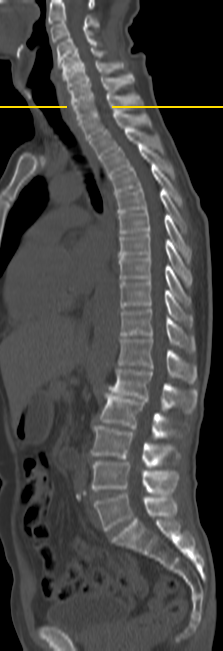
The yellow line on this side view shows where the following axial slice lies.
Level: T1.
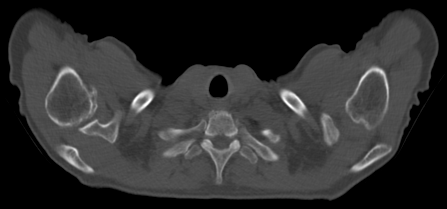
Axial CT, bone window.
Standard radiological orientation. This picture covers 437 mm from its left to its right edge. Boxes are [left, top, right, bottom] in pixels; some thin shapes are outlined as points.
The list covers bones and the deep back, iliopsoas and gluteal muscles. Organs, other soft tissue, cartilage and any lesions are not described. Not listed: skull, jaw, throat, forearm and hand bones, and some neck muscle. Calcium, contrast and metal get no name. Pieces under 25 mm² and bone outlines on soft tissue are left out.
Anatomy:
T1: [204, 112, 237, 136] and outline 203,140 220,150 226,149 229,144 239,144 239,148 226,160 220,172 220,183 217,183 214,160 201,146
Part of T2: [240, 146, 257, 163] and [184, 144, 200, 159] and [231, 140, 239, 145]
Left rib 1: [261, 129, 279, 142]
Left rib 2: outline 241,130 268,147 277,159 269,160 261,157 244,138
Right rib 1: [160, 125, 199, 139]
Right rib 2: [163, 138, 194, 156]
Left clavicle: [279, 89, 307, 118]
Right clavicle: [130, 89, 154, 114]
Left humerus: [345, 65, 389, 130]
Right humerus: [45, 65, 97, 126]
Left scapula: [351, 143, 390, 172] and [320, 114, 341, 145]
Right scapula: [78, 114, 119, 142] and [56, 144, 93, 173]
Left paraspinal muscles: [226, 157, 254, 182]
Right paraspinal muscles: [184, 155, 213, 180]